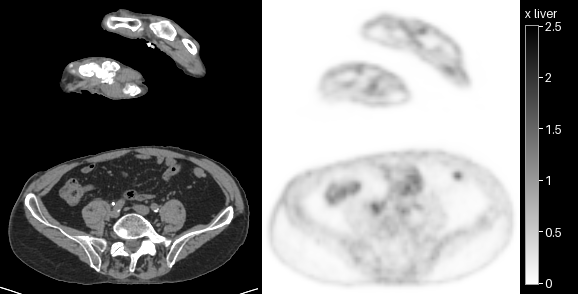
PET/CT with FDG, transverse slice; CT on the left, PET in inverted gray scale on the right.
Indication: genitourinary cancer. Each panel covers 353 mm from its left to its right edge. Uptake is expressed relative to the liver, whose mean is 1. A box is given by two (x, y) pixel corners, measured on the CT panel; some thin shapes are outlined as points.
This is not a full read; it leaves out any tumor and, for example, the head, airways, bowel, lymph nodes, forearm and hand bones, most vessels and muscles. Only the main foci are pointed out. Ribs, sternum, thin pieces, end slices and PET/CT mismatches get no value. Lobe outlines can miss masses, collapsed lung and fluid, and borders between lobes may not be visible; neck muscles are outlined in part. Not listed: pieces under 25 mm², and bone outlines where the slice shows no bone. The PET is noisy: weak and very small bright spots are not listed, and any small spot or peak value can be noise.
Pelvis.
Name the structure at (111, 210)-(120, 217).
Right iliac vein.
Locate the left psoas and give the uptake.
At (160, 201)-(183, 230); mean uptake 0.3 times the liver's.
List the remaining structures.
Left iliac artery: (150, 203)-(158, 211)
Left ilium: outline (229, 206) (233, 211) (230, 221) (187, 240) (170, 267) (167, 257) (174, 241) (192, 231) (210, 226); mean uptake 0.5 times the liver's
Right ilium: outline (30, 193) (35, 196) (38, 207) (50, 223) (73, 236) (89, 238) (90, 245) (100, 258) (99, 270) (91, 266) (87, 252) (76, 240) (59, 229) (39, 221) (32, 214) (25, 204) (26, 196); mean uptake 0.5 times the liver's
Vertebra: (114, 214)-(165, 243) and outline (143, 244) (151, 250) (152, 255) (149, 252) (141, 254) (137, 258) (132, 271) (129, 269) (130, 262) (132, 261) (130, 255) (135, 253) and (114, 247)-(128, 255); mean uptake 0.6 times the liver's
Right psoas: (83, 201)-(109, 229); mean uptake 0.3 times the liver's
Right gluteus medius: outline (27, 214) (38, 223) (58, 231) (62, 236) (75, 242) (86, 253) (87, 261) (83, 261) (74, 252) (57, 244) (34, 227) (28, 221); mean uptake 0.2 times the liver's
Left gluteus medius: outline (221, 227) (223, 230) (216, 237) (190, 254) (179, 258) (187, 241); mean uptake 0.2 times the liver's
Sacrum: (90, 238)-(105, 250) and (112, 242)-(118, 247) and (166, 241)-(170, 246)
Left iliac vein: (134, 204)-(148, 214); mean uptake 0.9 times the liver's
Right iliac artery: (114, 199)-(124, 209)
Left deep back muscles: (138, 257)-(166, 277); mean uptake 0.5 times the liver's
Right iliacus: (51, 219)-(83, 234)
Right deep back muscles: (103, 257)-(128, 277); mean uptake 0.5 times the liver's